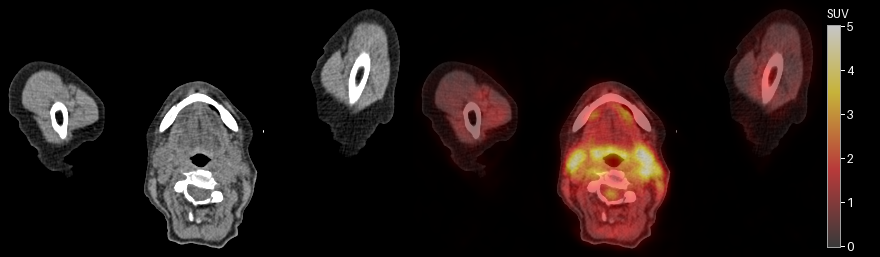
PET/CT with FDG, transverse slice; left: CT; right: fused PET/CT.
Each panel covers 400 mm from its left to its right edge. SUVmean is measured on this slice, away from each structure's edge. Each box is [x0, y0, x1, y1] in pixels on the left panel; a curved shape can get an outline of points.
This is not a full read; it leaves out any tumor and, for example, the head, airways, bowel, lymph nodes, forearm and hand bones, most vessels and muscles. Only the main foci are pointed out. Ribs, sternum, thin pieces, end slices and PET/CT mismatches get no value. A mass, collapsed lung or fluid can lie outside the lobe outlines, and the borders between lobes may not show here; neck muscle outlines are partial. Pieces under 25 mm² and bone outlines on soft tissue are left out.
Level of the upper cervical spine.
Left humerus, [348, 53, 369, 104], SUVmean 1.3. The right humerus is at [51, 102, 67, 138], SUVmean 0.6. Cervical vertebrae (parts of two levels): [197, 169, 210, 177] and outline 185,172 196,172 196,177 201,183 213,178 216,183 213,188 190,182 185,186 185,191 194,201 208,200 207,202 194,204 186,197 184,190 175,190 177,181 184,181 188,177 and [212, 191, 222, 200] and [189, 214, 193, 220].
There is a focus of increased uptake at the level of the upper neck, left of the midline, in front of the spine (peak above SUV 5, the top of the scale), at [221, 147, 246, 177]. A focus of increased uptake lies at the level of the upper neck, right of the midline, in front of the spine, at [155, 151, 170, 171]; peak SUV 4.6 in this picture. Focal uptake at the level of the upper neck, near the midline, in front of the spine, at [178, 148, 215, 159]: peak SUV 4.5 in this picture.